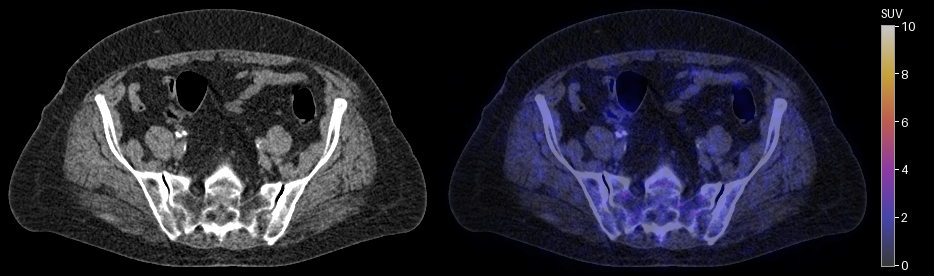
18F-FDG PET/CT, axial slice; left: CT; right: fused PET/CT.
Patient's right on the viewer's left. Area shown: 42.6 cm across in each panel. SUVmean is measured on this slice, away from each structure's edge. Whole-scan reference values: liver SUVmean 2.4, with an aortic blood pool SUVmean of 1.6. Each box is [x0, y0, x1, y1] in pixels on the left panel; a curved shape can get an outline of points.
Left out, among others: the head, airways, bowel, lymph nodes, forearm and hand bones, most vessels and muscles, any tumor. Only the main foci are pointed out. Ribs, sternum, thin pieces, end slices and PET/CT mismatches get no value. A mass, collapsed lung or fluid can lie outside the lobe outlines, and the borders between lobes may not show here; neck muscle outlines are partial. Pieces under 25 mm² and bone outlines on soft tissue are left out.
Pelvis.
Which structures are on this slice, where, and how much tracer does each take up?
| Structure | Location | Uptake |
|---|---|---|
| left iliac artery | [256, 138, 264, 146] | - |
| right iliac artery | [176, 127, 185, 137] | - |
| left iliac vein | [259, 155, 272, 168] | - |
| right iliac vein | [173, 144, 182, 157] | - |
| left deep back muscles | [226, 234, 250, 248] | - |
| right deep back muscles | [186, 232, 213, 248] | SUVmean about 0.9 |
| left gluteus maximus | [296, 195, 359, 236] | SUVmean about 0.5 |
| right gluteus maximus | [77, 192, 159, 240] | SUVmean about 0.5 |
| left gluteus medius | outline 351,118 361,121 369,138 373,158 369,179 326,196 312,210 297,217 297,203 311,181 342,154 346,126 | SUVmean about 0.9 |
| right gluteus medius | outline 77,115 87,118 91,139 102,159 130,178 144,195 147,201 145,210 104,186 76,182 66,173 69,127 | SUVmean about 0.9 |
| left gluteus minimus | [328, 127, 345, 163] | - |
| right gluteus minimus | outline 92,109 98,112 102,133 119,165 106,159 100,151 89,119 | SUVmean about 1.2 |
| left iliacus | outline 326,108 332,109 332,122 324,151 301,174 286,176 283,167 295,164 300,152 319,136 320,118 | SUVmean about 1.0 |
| left psoas | [265, 127, 290, 159] | SUVmean about 1.2 |
| right iliopsoas | [114, 115, 173, 170] | SUVmean about 1.1 |
| left ilium | outline 336,99 345,99 346,102 340,117 337,144 325,164 306,183 283,233 269,244 264,235 284,186 311,173 324,155 | SUVmean about 1.6 |
| right ilium | outline 97,94 104,97 117,145 125,159 141,171 162,174 176,238 169,238 161,230 140,183 112,153 103,117 95,101 | SUVmean about 1.6 |
| sacrum | [166, 166, 280, 241] | SUVmean about 1.8 |